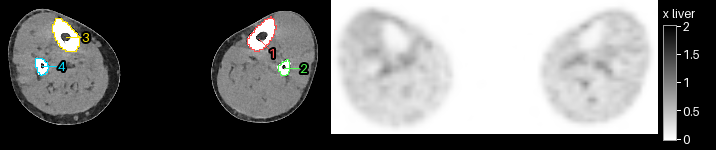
FDG PET/CT, axial slice; CT on the left, PET in inverted gray scale on the right.
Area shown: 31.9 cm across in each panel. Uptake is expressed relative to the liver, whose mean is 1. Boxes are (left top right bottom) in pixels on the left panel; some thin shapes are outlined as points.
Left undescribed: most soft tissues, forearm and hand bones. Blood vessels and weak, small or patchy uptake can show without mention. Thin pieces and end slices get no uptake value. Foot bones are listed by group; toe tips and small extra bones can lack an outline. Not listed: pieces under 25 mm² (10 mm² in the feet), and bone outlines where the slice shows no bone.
The slice passes through the lower legs.
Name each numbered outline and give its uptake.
1: left tibia, mean uptake 0.1 times the liver's
2: left fibula
3: right tibia, mean uptake 0.1 times the liver's
4: right fibula